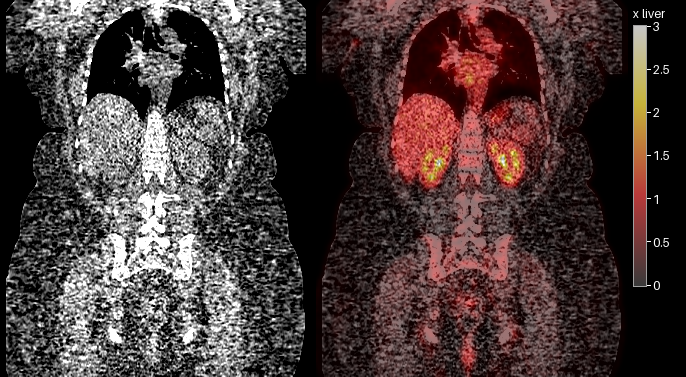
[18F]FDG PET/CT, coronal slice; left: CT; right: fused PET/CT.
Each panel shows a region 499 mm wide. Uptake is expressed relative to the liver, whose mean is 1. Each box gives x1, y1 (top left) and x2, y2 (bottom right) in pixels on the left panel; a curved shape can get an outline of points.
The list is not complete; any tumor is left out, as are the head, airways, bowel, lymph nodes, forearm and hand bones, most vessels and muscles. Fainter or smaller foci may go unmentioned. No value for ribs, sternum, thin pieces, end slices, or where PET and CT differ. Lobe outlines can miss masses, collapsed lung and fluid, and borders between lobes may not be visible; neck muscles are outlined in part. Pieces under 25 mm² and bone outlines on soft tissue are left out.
The plane lies in the back part of the trunk.
[{"structure": "right adrenal gland", "location": "x1=135 y1=136 x2=137 y2=140"}, {"structure": "left kidney", "location": "x1=170 y1=138 x2=209 y2=184", "uptake": "mean uptake 1.4 times the liver's"}, {"structure": "right kidney", "location": "x1=99 y1=141 x2=135 y2=188", "uptake": "mean uptake 1.4 times the liver's"}, {"structure": "liver", "location": "x1=79 y1=95 x2=141 y2=181", "uptake": "here 1.1 times the whole liver's mean"}, {"structure": "left lower lobe", "location": "x1=168 y1=60 x2=223 y2=112", "uptake": "mean uptake 0.3 times the liver's"}, {"structure": "right lower lobe", "location": "x1=86 y1=72 x2=150 y2=121", "uptake": "mean uptake 0.4 times the liver's"}, {"structure": "right middle lobe", "location": "x1=90 y1=62 x2=127 y2=75", "uptake": "mean uptake 0.3 times the liver's"}, {"structure": "left upper lobe", "location": "x1=168 y1=12 x2=219 y2=66", "uptake": "mean uptake 0.4 times the liver's"}, {"structure": "right upper lobe", "location": "x1=91 y1=12 x2=143 y2=62", "uptake": "mean uptake 0.3 times the liver's"}, {"structure": "spleen", "location": "x1=180 y1=103 x2=223 y2=144 and x1=219 y1=128 x2=223 y2=131 and x1=171 y1=119 x2=173 y2=125", "uptake": "mean uptake 0.6 times the liver's"}, {"structure": "stomach", "location": "x1=173 y1=119 x2=182 y2=127"}, {"structure": "left atrium", "location": "x1=146 y1=63 x2=161 y2=75"}, {"structure": "aorta", "location": "x1=158 y1=67 x2=171 y2=102 and x1=163 y1=28 x2=177 y2=49", "uptake": "mean uptake 0.9 times the liver's"}, {"structure": "pulmonary artery", "location": "x1=127 y1=53 x2=140 y2=65 and x1=172 y1=45 x2=182 y2=50"}, {"structure": "left deep back muscles", "location": "x1=162 y1=201 x2=192 y2=238", "uptake": "mean uptake 0.2 times the liver's"}, {"structure": "right deep back muscles", "location": "x1=119 y1=217 x2=142 y2=240"}, {"structure": "left gluteus maximus", "location": "x1=200 y1=251 x2=241 y2=376", "uptake": "mean uptake 0.2 times the liver's"}, {"structure": "right gluteus maximus", "location": "x1=62 y1=254 x2=102 y2=376", "uptake": "mean uptake 0.2 times the liver's"}, {"structure": "left gluteus medius", "location": "x1=192 y1=241 x2=203 y2=256"}, {"structure": "right gluteus medius", "location": "x1=100 y1=239 x2=114 y2=276", "uptake": "mean uptake 0.2 times the liver's"}, {"structure": "left psoas", "location": "x1=168 y1=163 x2=178 y2=187", "uptake": "mean uptake 0.2 times the liver's"}, {"structure": "right psoas", "location": "x1=127 y1=163 x2=140 y2=200", "uptake": "mean uptake 0.2 times the liver's"}, {"structure": "left ilium", "location": "x1=177 y1=235 x2=193 y2=279", "uptake": "mean uptake 0.6 times the liver's"}, {"structure": "left ischium", "location": "x1=183 y1=329 x2=192 y2=341"}, {"structure": "right ilium", "location": "x1=108 y1=233 x2=128 y2=281", "uptake": "mean uptake 0.6 times the liver's"}, {"structure": "right ischium", "location": "x1=108 y1=326 x2=120 y2=341"}, {"structure": "right hip bone", "location": "x1=117 y1=311 x2=120 y2=314"}, {"structure": "sacrum", "location": "x1=126 y1=251 x2=178 y2=276 and x1=136 y1=245 x2=151 y2=253 and x1=153 y1=245 x2=162 y2=254", "uptake": "mean uptake 0.6 times the liver's"}, {"structure": "left scapula", "location": "x1=221 y1=0 x2=240 y2=22", "uptake": "mean uptake 0.4 times the liver's"}, {"structure": "right scapula", "location": "x1=70 y1=0 x2=91 y2=15", "uptake": "mean uptake 0.4 times the liver's"}, {"structure": "vertebrae (parts of 11 levels)", "location": "x1=149 y1=0 x2=164 y2=2 and x1=151 y1=3 x2=163 y2=14 and x1=154 y1=15 x2=159 y2=18 and x1=149 y1=107 x2=160 y2=116 and x1=145 y1=119 x2=164 y2=132 and x1=143 y1=136 x2=166 y2=150 and x1=143 y1=154 x2=166 y2=169 and x1=144 y1=173 x2=150 y2=182 and x1=158 y1=173 x2=163 y2=182 and x1=139 y1=191 x2=179 y2=216 and x1=141 y1=208 x2=145 y2=218 and x1=162 y1=210 x2=165 y2=216 and x1=141 y1=217 x2=163 y2=232 and x1=139 y1=232 x2=166 y2=247", "uptake": "mean uptake 0.7 times the liver's"}, {"structure": "right ribs", "location": "x1=122 y1=7 x2=130 y2=11 and x1=106 y1=21 x2=112 y2=24 and x1=94 y1=35 x2=98 y2=39 and x1=89 y1=47 x2=92 y2=52 and x1=87 y1=59 x2=91 y2=62 and x1=84 y1=70 x2=88 y2=75 and x1=82 y1=82 x2=86 y2=88 and x1=82 y1=97 x2=85 y2=105 and x1=79 y1=116 x2=81 y2=124 and x1=76 y1=141 x2=78 y2=146 and x1=79 y1=164 x2=81 y2=171"}, {"structure": "left ribs", "location": "x1=177 y1=4 x2=189 y2=11 and x1=202 y1=19 x2=207 y2=22 and x1=213 y1=31 x2=217 y2=36 and x1=218 y1=43 x2=221 y2=46 and x1=219 y1=53 x2=223 y2=59 and x1=222 y1=66 x2=225 y2=72 and x1=224 y1=79 x2=228 y2=87 and x1=224 y1=94 x2=227 y2=102 and x1=227 y1=111 x2=229 y2=118 and x1=230 y1=136 x2=232 y2=143 and x1=229 y1=160 x2=231 y2=166"}]
On PET there is increased uptake at x1=183 y1=154 x2=189 y2=166, x1=190 y1=175 x2=194 y2=179 and x1=198 y1=160 x2=201 y2=166, in or next to the left kidney (brightest of these: peak above 3 times the liver's mean, the top of the scale). On PET there is increased uptake at x1=113 y1=175 x2=117 y2=178 and x1=119 y1=158 x2=126 y2=171, in or next to the right kidney (brightest of these: peak above 3 times the liver's mean, the top of the scale).